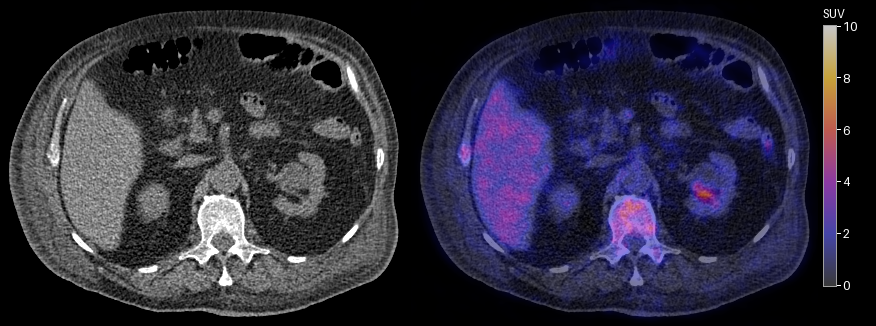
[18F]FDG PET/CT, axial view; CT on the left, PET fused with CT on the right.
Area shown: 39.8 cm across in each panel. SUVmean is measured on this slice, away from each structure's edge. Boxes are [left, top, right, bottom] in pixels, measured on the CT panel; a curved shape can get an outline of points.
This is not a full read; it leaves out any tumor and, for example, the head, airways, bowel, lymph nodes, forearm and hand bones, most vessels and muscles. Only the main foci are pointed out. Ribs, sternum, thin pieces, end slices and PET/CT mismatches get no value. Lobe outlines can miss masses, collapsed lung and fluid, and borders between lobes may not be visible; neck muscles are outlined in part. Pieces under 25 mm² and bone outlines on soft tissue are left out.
The slice passes through the abdomen.
Anatomy and uptake:
Left kidney: [274, 152, 325, 214]; mean SUV 1.6
Right kidney: [137, 183, 168, 219]; mean SUV 1.7
Liver: [60, 81, 142, 250]; mean SUV 2.8
Pancreas: [187, 117, 206, 142]; mean SUV 1.3
Aorta: [211, 161, 242, 191]; mean SUV 1.6
IVC: [178, 154, 202, 166]
Left paraspinal muscles: [234, 257, 308, 291]; mean SUV 0.6
Right paraspinal muscles: [138, 263, 217, 293]; mean SUV 0.6
Vertebrae (parts of two levels): [180, 195, 268, 263] and [220, 269, 231, 285]; mean SUV 3.5
Right ribs: [49, 155, 57, 162] and [72, 232, 91, 251] and [138, 266, 156, 272]
Left ribs: [377, 147, 382, 168] and [343, 224, 357, 240] and [287, 257, 305, 262]
On PET there is increased uptake at [286, 190, 300, 198], in or next to the left kidney (SUV up to 6.5 here).